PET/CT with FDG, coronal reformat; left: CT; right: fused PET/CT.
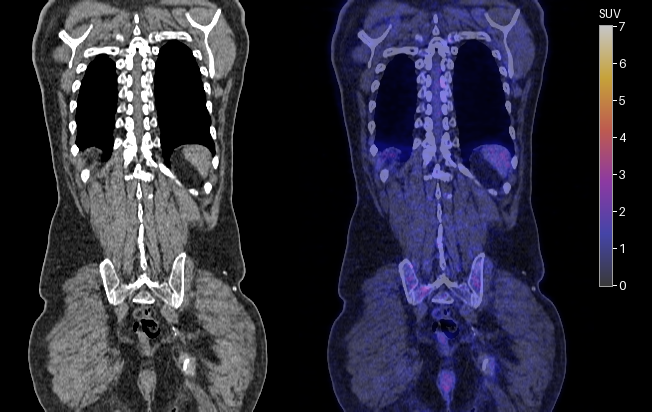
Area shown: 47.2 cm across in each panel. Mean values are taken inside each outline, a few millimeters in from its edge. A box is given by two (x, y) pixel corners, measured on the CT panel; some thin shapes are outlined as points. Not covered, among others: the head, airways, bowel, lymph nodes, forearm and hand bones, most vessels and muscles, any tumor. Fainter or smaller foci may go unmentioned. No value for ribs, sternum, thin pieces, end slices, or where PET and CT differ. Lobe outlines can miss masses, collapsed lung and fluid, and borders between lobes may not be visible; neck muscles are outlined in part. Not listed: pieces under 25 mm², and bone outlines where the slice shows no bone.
The plane lies in the back part of the trunk.
Structures:
Left lower lobe: (155, 41)-(213, 162); SUVmean 0.3
Right lower lobe: (77, 56)-(116, 153); SUVmean 0.4
Spleen: (183, 144)-(209, 175); SUVmean 1.6
Left deep back muscles: (143, 172)-(184, 280) and (140, 9)-(159, 36); SUVmean 0.8
Right deep back muscles: (90, 157)-(139, 282) and (112, 15)-(133, 44); SUVmean 0.8
Left gluteus maximus: (197, 270)-(251, 405); SUVmean 0.6
Right gluteus maximus: (52, 264)-(117, 404); SUVmean 0.6
Left gluteus medius: (187, 258)-(195, 272)
Left ilium: (169, 253)-(184, 306); SUVmean 1.5
Left ischium: (183, 360)-(187, 370)
Right ilium: (100, 258)-(118, 302); SUVmean 1.4
Sacrum: outline (143, 273) (151, 283) (157, 283) (158, 285) (166, 283) (168, 291) (172, 294) (172, 306) (164, 301) (160, 295) (157, 295) (145, 282) (126, 293) (122, 301) (113, 304) (113, 292) (122, 285) (127, 287) (132, 285) and (133, 292)-(154, 302); SUVmean 1.3
Left scapula: outline (218, 9) (217, 21) (210, 28) (206, 37) (213, 62) (214, 72) (211, 76) (208, 70) (209, 56) (205, 46) (205, 36) (199, 27) (191, 25) (185, 15) (187, 13) (193, 22) (206, 26)
Right scapula: outline (89, 26) (92, 27) (83, 40) (75, 47) (69, 66) (72, 51) (59, 34) (61, 30) (64, 30) (67, 36) (77, 39) (84, 35); SUVmean 1.1
Vertebrae (parts of 16 levels): (134, 15)-(138, 23) and (133, 26)-(139, 35) and (149, 32)-(156, 42) and (116, 36)-(122, 40) and (129, 37)-(148, 50) and (119, 49)-(135, 61) and (139, 49)-(151, 59) and (126, 60)-(132, 68) and (141, 60)-(145, 70) and (127, 75)-(131, 85) and (141, 77)-(145, 87) and (127, 92)-(131, 100) and (141, 92)-(146, 102) and (126, 105)-(131, 113) and (143, 105)-(147, 113) and (124, 118)-(132, 136) and (143, 118)-(149, 130) and (122, 133)-(137, 158) and (141, 133)-(152, 156) and (124, 155)-(128, 168) and (147, 155)-(156, 166) and (134, 165)-(146, 179) and (147, 172)-(152, 181) and (124, 176)-(128, 179) and (137, 184)-(140, 198) and (138, 204)-(142, 220) and (138, 225)-(142, 242) and (139, 243)-(143, 257) and (141, 258)-(145, 269); SUVmean 1.2
Right ribs: (84, 47)-(118, 57) and (116, 58)-(124, 68) and (77, 64)-(85, 72) and (118, 71)-(125, 83) and (73, 81)-(79, 91) and (119, 84)-(125, 98) and (70, 101)-(76, 111) and (118, 103)-(125, 111) and (116, 118)-(123, 126) and (69, 122)-(76, 134) and (113, 139)-(121, 149) and (72, 144)-(78, 154) and (82, 169)-(88, 181)
Left ribs: (158, 32)-(189, 40) and (151, 47)-(157, 53) and (192, 51)-(200, 59) and (148, 58)-(153, 70) and (200, 67)-(206, 76) and (146, 71)-(151, 85) and (204, 82)-(209, 95) and (148, 86)-(151, 96) and (206, 101)-(210, 113) and (149, 101)-(153, 109) and (150, 118)-(156, 126) and (210, 125)-(215, 138) and (153, 139)-(159, 145) and (212, 155)-(217, 168) and (159, 165)-(173, 179) and (176, 180)-(181, 186) and (204, 182)-(210, 192) and (188, 189)-(196, 194)